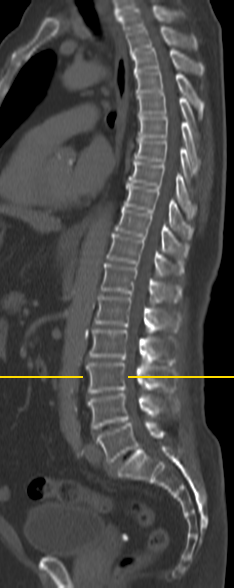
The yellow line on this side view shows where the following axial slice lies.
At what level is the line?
The slice is at L3.
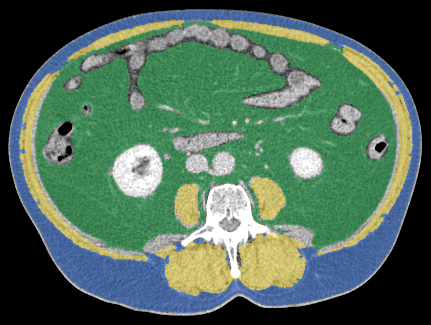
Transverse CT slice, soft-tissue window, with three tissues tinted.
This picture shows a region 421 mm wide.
Tissue areas on this L3 slice:
Yellow: skeletal muscle, 142 cm²
Blue: subcutaneous fat, 178 cm²
Green: visceral fat, 447 cm²